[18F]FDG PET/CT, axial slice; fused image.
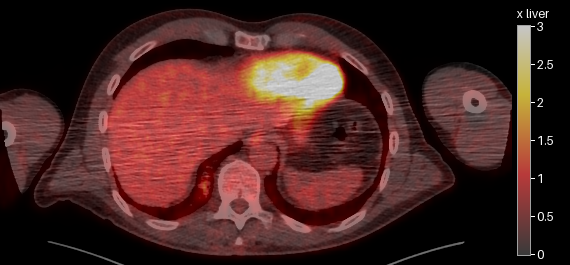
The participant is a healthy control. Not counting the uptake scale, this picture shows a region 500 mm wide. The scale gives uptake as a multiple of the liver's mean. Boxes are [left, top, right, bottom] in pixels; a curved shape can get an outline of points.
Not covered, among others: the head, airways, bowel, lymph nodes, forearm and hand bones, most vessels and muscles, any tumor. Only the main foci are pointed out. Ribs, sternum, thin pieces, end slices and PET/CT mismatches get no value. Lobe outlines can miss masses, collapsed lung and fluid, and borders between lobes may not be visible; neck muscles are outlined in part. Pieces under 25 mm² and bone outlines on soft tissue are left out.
Lower chest and upper abdomen.
Liver, [109, 60, 269, 203], here 1.0 times the whole liver's mean. Left lower lobe, outline 375,115 386,120 389,142 380,180 360,208 344,219 323,225 301,222 282,213 265,191 265,178 272,176 278,164 281,193 292,203 307,209 341,203 360,194 373,182 382,150 and [353, 91, 367, 105] and [278, 146, 281, 157], mean uptake 0.4 times the liver's. The right lower lobe is at outline 239,140 238,151 222,159 212,174 212,180 206,185 201,184 201,194 209,195 206,202 183,216 161,219 130,205 121,196 118,181 138,203 161,207 177,203 192,188 199,164. Right middle lobe, outline 179,40 197,40 207,45 231,48 232,51 207,54 198,59 172,57 156,61 136,71 118,87 121,78 141,55, mean uptake 0.2 times the liver's. Left upper lobe at outline 342,60 367,78 381,98 386,119 377,114 373,116 364,107 368,102 364,99 364,90 353,94 354,100 347,99 350,75. Spleen [287, 166, 360, 205]: mean uptake 0.7 times the liver's. The myocardium is at [309, 66, 339, 100], peak over 3 x liver, where the scale ends. Right ventricle, [246, 53, 327, 95], mean uptake 2.6 times the liver's. The aorta is at [250, 144, 277, 171], mean uptake 0.7 times the liver's. Inferior vena cava, [206, 132, 235, 147], mean uptake 0.8 times the liver's. Left deep back muscles [244, 221, 299, 243]: mean uptake 0.3 times the liver's. The right deep back muscles are at [180, 218, 234, 245], mean uptake 0.3 times the liver's. The left humerus is at [463, 90, 486, 112], mean uptake 0.3 times the liver's. Right humerus at [2, 121, 15, 145]. The sternum is at [234, 32, 264, 49]. The vertebrae (parts of two levels) are at [209, 161, 271, 229] and [237, 238, 242, 243], mean uptake 0.8 times the liver's. The right ribs are at [131, 41, 156, 60] and [107, 75, 119, 94] and [100, 112, 106, 131] and [103, 147, 110, 171] and [112, 190, 131, 215] and [146, 219, 177, 229]. The left ribs are at [341, 53, 367, 72] and [381, 92, 391, 112] and [389, 132, 397, 152] and [380, 169, 388, 189] and [329, 210, 365, 231] and [283, 216, 310, 231].